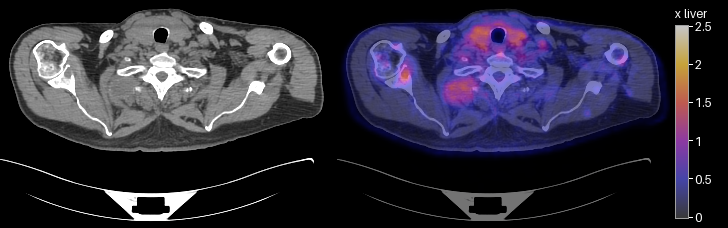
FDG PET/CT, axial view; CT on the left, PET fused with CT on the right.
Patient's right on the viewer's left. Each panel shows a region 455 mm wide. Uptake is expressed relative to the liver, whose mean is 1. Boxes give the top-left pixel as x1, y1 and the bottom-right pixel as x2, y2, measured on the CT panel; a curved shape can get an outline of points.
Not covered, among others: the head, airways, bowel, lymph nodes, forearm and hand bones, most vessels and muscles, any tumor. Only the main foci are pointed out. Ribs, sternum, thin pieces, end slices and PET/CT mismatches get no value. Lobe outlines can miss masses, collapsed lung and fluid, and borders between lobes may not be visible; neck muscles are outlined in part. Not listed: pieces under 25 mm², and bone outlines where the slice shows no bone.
Level of the thoracic inlet.
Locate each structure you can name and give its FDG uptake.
Outlined structures:
Left lobe of the thyroid: x1=161 y1=23 x2=179 y2=41
Right lobe of the thyroid: x1=143 y1=23 x2=160 y2=44
Left paraspinal muscles: x1=165 y1=87 x2=183 y2=112; about 0.5 x liver
Right paraspinal muscles: x1=137 y1=85 x2=156 y2=113; about 0.5 x liver
Left clavicle: x1=200 y1=22 x2=212 y2=34
Right clavicle: x1=100 y1=30 x2=112 y2=43
Left humerus: x1=268 y1=43 x2=290 y2=64; about 0.5 x liver
Right humerus: x1=33 y1=40 x2=68 y2=79; about 0.4 x liver
Left scapula: outline 254,80 261,80 264,83 260,93 251,91 241,108 230,114 223,113 214,120 208,130 206,127 221,112 229,112 239,106; about 0.4 x liver
Right scapula: outline 66,64 68,65 66,73 74,76 75,94 79,104 83,105 89,115 102,121 110,134 106,133 105,127 99,121 89,118 82,110 79,110 77,99 70,91 52,86 48,82 49,79 57,76; about 0.8 x liver
Vertebrae (parts of three levels): x1=150 y1=53 x2=175 y2=66 and x1=142 y1=67 x2=183 y2=99 and x1=136 y1=87 x2=142 y2=91 and x1=183 y1=88 x2=187 y2=91; about 0.5 x liver
Right rib: x1=118 y1=65 x2=140 y2=75
Left rib: x1=177 y1=64 x2=205 y2=77
There is a focus of increased uptake in the lower neck, right of the midline, next to the right lobe of the thyroid (up to 1.6 x liver), at x1=135 y1=27 x2=150 y2=38. There is a focus of increased uptake in the lower neck, left of the midline, next to the left lobe of the thyroid (up to 1.5 x liver), at x1=181 y1=33 x2=187 y2=39.